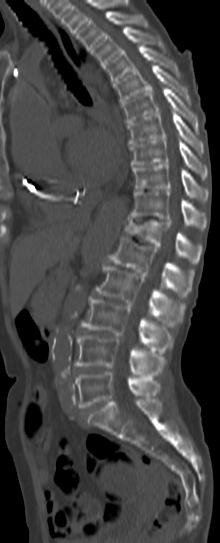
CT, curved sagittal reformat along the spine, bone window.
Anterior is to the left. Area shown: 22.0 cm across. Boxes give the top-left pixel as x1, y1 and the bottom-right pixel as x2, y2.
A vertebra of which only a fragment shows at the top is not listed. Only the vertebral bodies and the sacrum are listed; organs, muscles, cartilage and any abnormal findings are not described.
Vertebral levels from the top down:
T1: x1=49 y1=0 x2=67 y2=15 (cut by the top edge)
T2: x1=63 y1=9 x2=85 y2=30
T3: x1=78 y1=24 x2=101 y2=47
T4: x1=93 y1=40 x2=117 y2=63
T5: x1=107 y1=55 x2=133 y2=78
T6: x1=115 y1=74 x2=147 y2=98
T7: x1=125 y1=93 x2=156 y2=119
T8: x1=130 y1=116 x2=163 y2=140
T9: x1=133 y1=141 x2=166 y2=164
T10: x1=135 y1=165 x2=169 y2=190
T11: x1=135 y1=192 x2=167 y2=215
T12: x1=126 y1=221 x2=166 y2=243
L1: x1=113 y1=237 x2=153 y2=274
L2: x1=99 y1=267 x2=140 y2=301
L3: x1=88 y1=300 x2=128 y2=332
L4: x1=78 y1=336 x2=116 y2=365
L5: x1=77 y1=373 x2=111 y2=404
Sacrum and coccyx: x1=87 y1=399 x2=201 y2=530